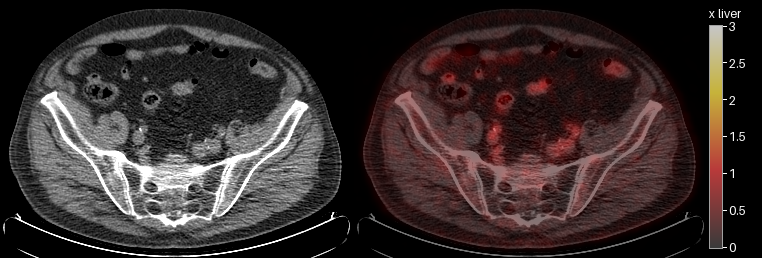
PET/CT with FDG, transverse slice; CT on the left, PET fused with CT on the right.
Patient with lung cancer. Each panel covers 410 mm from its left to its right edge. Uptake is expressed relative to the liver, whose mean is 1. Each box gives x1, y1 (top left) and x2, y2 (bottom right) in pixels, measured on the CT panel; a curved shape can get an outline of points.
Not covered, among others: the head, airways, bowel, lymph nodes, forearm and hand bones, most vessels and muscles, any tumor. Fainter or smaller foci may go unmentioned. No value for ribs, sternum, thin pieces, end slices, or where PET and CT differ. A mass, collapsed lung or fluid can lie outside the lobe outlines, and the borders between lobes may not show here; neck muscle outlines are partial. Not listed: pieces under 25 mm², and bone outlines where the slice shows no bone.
Pelvic level.
Left iliac artery at x1=218 y1=128 x2=223 y2=137. Right iliac artery at x1=139 y1=125 x2=146 y2=132. The left iliac vein is at x1=200 y1=138 x2=220 y2=154. The right iliac vein is at x1=133 y1=132 x2=143 y2=144. Left paraspinal muscles: x1=188 y1=221 x2=204 y2=230. Right paraspinal muscles: x1=140 y1=217 x2=167 y2=229. Left gluteus maximus x1=219 y1=183 x2=307 y2=230: about 0.2 x liver. Right gluteus maximus outline 41,176 64,181 111,204 131,225 131,230 112,228 63,207 43,188 40,183: about 0.2 x liver. The left gluteus medius is at outline 314,125 320,130 321,141 314,167 308,175 248,189 262,171 293,153, about 0.2 x liver. Right gluteus medius x1=29 y1=119 x2=96 y2=184: about 0.2 x liver. Left gluteus minimus outline 304,113 309,115 310,123 294,148 281,159 264,164 287,143: about 0.2 x liver. Right gluteus minimus: outline 41,111 50,116 61,135 84,162 59,148 41,118. Left iliopsoas muscle x1=224 y1=98 x2=292 y2=153: about 0.2 x liver. Right iliopsoas muscle x1=66 y1=100 x2=127 y2=148: about 0.2 x liver. Left iliac bone, outline 296,101 304,103 306,109 299,117 288,141 254,169 233,204 226,212 217,216 215,210 229,159 261,147 277,130, about 0.3 x liver. Right iliac bone outline 53,92 79,133 88,142 103,150 118,153 117,166 125,183 128,199 128,209 124,212 110,198 90,162 64,140 52,114 41,103 46,95: about 0.3 x liver. Sacrum, x1=118 y1=155 x2=228 y2=226 and x1=172 y1=155 x2=182 y2=161, about 0.2 x liver.